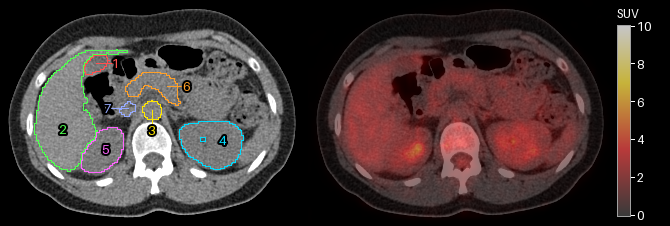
PET/CT with FDG, transverse slice; left: CT; right: fused PET/CT.
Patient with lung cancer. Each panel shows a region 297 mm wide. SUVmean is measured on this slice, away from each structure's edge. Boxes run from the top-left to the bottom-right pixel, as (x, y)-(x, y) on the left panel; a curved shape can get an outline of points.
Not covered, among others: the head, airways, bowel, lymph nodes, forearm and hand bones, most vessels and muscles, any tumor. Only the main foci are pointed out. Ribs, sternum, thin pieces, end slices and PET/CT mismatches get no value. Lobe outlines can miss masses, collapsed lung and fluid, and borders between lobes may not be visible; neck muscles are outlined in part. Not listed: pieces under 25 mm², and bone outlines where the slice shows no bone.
The slice passes through the abdomen.
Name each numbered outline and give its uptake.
1: gallbladder, SUVmean about 1.4
2: liver, SUVmean about 2.3
3: aorta, SUVmean about 1.5
4: left kidney, SUVmean about 2.8
5: right kidney, SUVmean about 3.1
6: pancreas, SUVmean about 1.9
7: inferior vena cava
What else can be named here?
Left adrenal gland: (170, 110)-(184, 119)
Spleen: (239, 126)-(267, 162); SUVmean about 1.8
Stomach: (139, 44)-(204, 74); SUVmean about 0.3
Left deep back muscles: (162, 170)-(229, 200); SUVmean about 0.4
Right deep back muscles: (84, 177)-(149, 202); SUVmean about 0.5
Right psoas: (127, 147)-(130, 157)
Vertebrae (parts of two levels): (133, 123)-(172, 177) and (141, 167)-(167, 193); SUVmean about 3.0
Right ribs: (36, 73)-(44, 85) and (27, 113)-(32, 134) and (47, 163)-(63, 177) and (96, 178)-(110, 185)
Left ribs: (250, 58)-(258, 69) and (268, 93)-(275, 111) and (250, 150)-(264, 169) and (191, 169)-(206, 176)
On PET there is increased uptake at (99, 143)-(114, 157), in or next to the right kidney (peak SUV 5.5 in this picture).